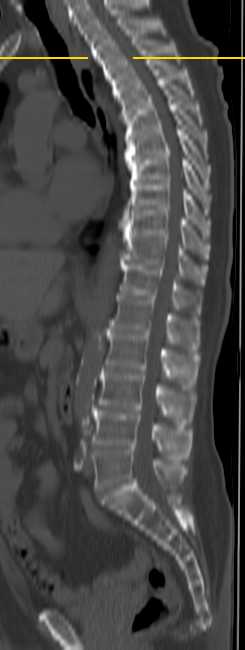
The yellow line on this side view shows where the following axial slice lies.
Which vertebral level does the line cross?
The line runs through the body of T3.
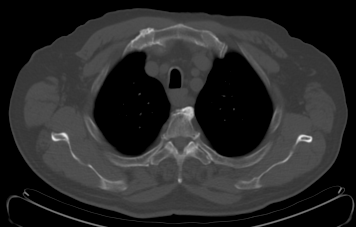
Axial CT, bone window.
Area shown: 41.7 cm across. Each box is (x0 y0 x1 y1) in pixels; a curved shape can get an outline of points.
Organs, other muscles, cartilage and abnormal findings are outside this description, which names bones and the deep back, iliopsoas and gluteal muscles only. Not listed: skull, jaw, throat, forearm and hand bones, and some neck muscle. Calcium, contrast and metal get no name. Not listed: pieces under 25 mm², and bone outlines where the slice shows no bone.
Structures:
- Part of T2: (182 107 191 111)
- T3 vertebra: (166 111 194 137)
- Part of T4: (184 142 209 164) and (151 142 177 164)
- Left 1st rib: (223 46 226 55)
- Left 2nd rib: (243 51 269 85)
- Left 3rd rib: (271 108 281 131)
- Left 4th rib: outline 199,135 201,141 218,156 233,160 250,156 266,145 268,148 256,162 234,167 211,160 195,142
- Right 1st rib: (123 44 133 54)
- Right 2nd rib: (91 69 106 92)
- Right 3rd rib: (87 118 97 140)
- Right 4th rib: outline 163,135 166,139 161,148 150,157 148,167 146,165 123,166 114,162 117,160 114,155 124,158 145,155 160,143
- Sternum: (153 23 205 45)
- Left scapula: outline 300,134 309,135 312,137 312,140 310,142 300,141 287,160 274,165 261,176 259,186 237,187 236,184 239,181 250,180 260,175 272,165 283,160 289,154
- Right scapula: outline 59,132 67,133 71,149 80,160 91,165 107,179 123,181 125,188 101,187 97,174 73,157 65,141 54,141 51,138 52,133
- Left deep back muscles: (184 159 210 181)
- Right deep back muscles: (151 159 175 182)